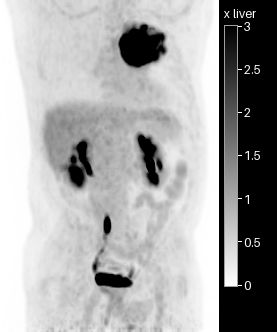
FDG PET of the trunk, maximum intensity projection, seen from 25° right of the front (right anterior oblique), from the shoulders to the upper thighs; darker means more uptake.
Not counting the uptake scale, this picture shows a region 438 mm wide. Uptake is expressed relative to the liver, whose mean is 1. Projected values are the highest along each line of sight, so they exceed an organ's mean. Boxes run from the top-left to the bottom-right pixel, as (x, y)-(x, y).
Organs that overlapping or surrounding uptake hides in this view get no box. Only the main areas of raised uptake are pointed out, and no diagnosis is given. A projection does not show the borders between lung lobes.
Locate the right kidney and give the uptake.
At (59, 131)-(100, 192); peak over 3 x liver, where the scale ends.
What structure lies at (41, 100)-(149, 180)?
Liver, projected value about 1.1 x the liver's mean.
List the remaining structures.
Urinary bladder: (92, 271)-(134, 287); peak over 3 x liver, where the scale ends
Left kidney: (127, 126)-(173, 190); peak over 3 x liver, where the scale ends
An area of increased uptake lies in the chest, left of the midline, covering (117, 21)-(167, 67); peak over 3 x liver, where the scale ends.
Further increased uptake at (103, 214)-(111, 235) and (91, 259)-(98, 272) (highest among them: peak over 3 x liver, where the scale ends) lies outside the named organs, though on this projection it may overlap them.